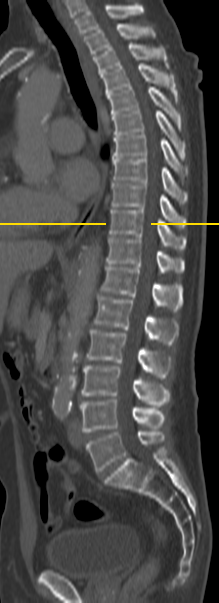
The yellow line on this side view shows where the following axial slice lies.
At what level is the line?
The line runs through the body of T10.
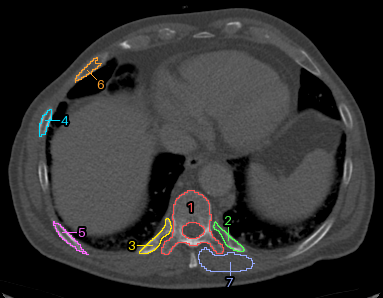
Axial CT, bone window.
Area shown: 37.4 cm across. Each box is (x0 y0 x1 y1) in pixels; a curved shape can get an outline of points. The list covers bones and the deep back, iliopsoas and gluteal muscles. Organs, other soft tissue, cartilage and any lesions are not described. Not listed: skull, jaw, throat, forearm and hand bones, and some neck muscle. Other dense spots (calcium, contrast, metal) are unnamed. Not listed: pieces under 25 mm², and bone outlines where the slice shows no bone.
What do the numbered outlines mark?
1: T10 vertebra
2: left 10th rib
3: right 10th rib
4: right 7th rib
5: right 9th rib
6: right 6th rib
7: left deep back muscles
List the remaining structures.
Part of T9: (189 252 195 266)
Left 6th rib: (303 57 320 76)
Left 7th rib: (340 104 351 128)
Left 8th rib: (343 160 351 185)
Left 9th rib: outline 330,220 328,230 317,242 302,253 284,257 294,252 300,244
Right 8th rib: (39 163 48 191)
Right deep back muscles: (133 249 186 271)